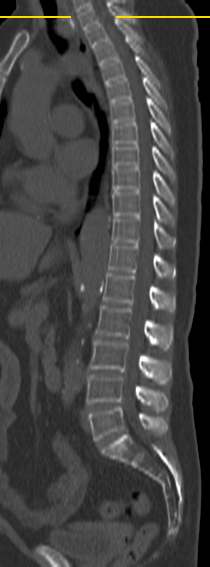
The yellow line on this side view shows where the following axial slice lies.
Level: T1.
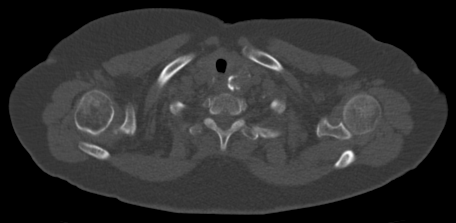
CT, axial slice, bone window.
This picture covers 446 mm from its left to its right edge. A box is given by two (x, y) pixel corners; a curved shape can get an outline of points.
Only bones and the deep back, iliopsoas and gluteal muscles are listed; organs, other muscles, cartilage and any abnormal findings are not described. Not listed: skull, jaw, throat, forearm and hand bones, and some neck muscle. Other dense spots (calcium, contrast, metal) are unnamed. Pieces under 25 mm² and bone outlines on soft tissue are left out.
Anatomy:
- T1: (209, 94)-(241, 115) and outline (205, 119) (211, 120) (222, 130) (227, 130) (232, 124) (241, 124) (241, 127) (230, 134) (224, 149) (222, 149) (220, 137) (213, 129) (206, 126) (203, 121)
- Part of T2: (234, 119)-(257, 139) and (189, 125)-(201, 133)
- Left rib 1: (270, 100)-(284, 113)
- Left rib 2: (252, 126)-(277, 136)
- Right rib 1: (171, 102)-(184, 113)
- Left clavicle: (244, 48)-(283, 73)
- Right clavicle: outline (189, 54) (193, 54) (193, 57) (157, 92) (157, 81) (165, 67) (176, 58)
- Left humerus: (342, 94)-(379, 135)
- Right humerus: (74, 90)-(114, 136)
- Left scapula: (317, 118)-(356, 139) and (334, 150)-(356, 167)
- Right scapula: (106, 109)-(136, 136) and (80, 141)-(109, 159)
- Left paraspinal muscles: (229, 134)-(254, 156)
- Right paraspinal muscles: (194, 131)-(217, 153)